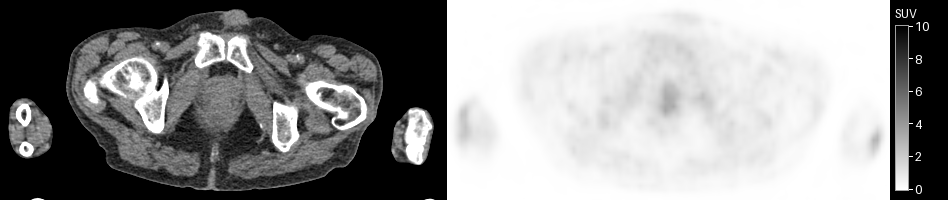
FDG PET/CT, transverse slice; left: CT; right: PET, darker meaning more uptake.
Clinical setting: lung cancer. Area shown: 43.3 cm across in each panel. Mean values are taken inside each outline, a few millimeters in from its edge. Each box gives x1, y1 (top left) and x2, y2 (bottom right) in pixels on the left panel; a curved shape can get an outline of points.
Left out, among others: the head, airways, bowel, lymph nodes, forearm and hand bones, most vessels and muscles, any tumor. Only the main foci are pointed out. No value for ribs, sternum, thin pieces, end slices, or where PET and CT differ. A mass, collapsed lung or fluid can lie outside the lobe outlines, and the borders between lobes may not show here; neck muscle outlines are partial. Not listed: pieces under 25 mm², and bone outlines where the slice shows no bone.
Pelvic level.
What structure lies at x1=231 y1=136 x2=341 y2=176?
Left gluteus maximus, SUVmean 0.8.
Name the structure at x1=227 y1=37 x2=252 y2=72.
Left pubic bone, SUVmean 1.6.
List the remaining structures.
Right gluteus medius: x1=76 y1=63 x2=85 y2=87
Left femur: x1=304 y1=81 x2=366 y2=129; SUVmean 0.4
Left iliopsoas: x1=307 y1=63 x2=330 y2=76
Left ischium: x1=273 y1=102 x2=298 y2=152; SUVmean 1.0
Right acetabulum and ischium: x1=134 y1=79 x2=167 y2=132; SUVmean 1.1
Right femoral vein: x1=162 y1=43 x2=167 y2=49
Right femur: x1=98 y1=57 x2=156 y2=100 and x1=84 y1=80 x2=99 y2=103; SUVmean 0.6
Right gluteus maximus: outline 93,114 113,120 157,147 193,157 195,169 190,173 174,173 130,161 122,155 116,140 94,119; SUVmean 0.8
Left femoral artery: x1=297 y1=56 x2=302 y2=61
Right femoral artery: x1=153 y1=42 x2=159 y2=49
Right pubic bone: x1=194 y1=33 x2=224 y2=67; SUVmean 1.4
Right iliopsoas: x1=125 y1=42 x2=149 y2=55